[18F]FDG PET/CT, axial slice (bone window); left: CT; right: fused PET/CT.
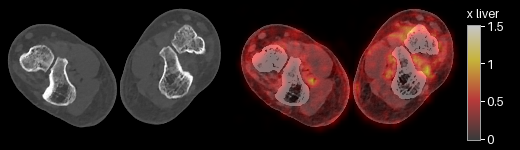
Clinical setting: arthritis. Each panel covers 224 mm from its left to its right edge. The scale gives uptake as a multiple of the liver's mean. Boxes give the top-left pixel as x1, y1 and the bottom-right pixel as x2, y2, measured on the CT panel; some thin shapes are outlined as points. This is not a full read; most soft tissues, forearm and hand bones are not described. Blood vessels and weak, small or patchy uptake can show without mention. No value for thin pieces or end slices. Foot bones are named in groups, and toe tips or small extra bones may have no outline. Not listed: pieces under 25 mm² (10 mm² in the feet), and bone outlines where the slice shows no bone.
The slice passes through the ankles or feet.
| Structure | Location | Uptake |
|---|---|---|
| left tarsal bones | x1=158 y1=26 x2=206 y2=98 | mean uptake 0.2 times the liver's |
| right tarsal bones | x1=20 y1=44 x2=76 y2=106 | mean uptake 0.2 times the liver's |